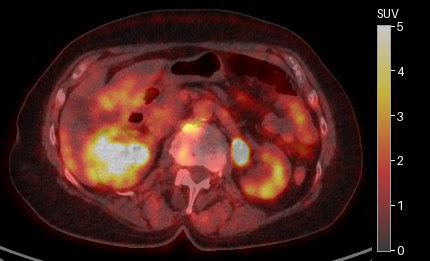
FDG PET/CT, axial slice; fused image.
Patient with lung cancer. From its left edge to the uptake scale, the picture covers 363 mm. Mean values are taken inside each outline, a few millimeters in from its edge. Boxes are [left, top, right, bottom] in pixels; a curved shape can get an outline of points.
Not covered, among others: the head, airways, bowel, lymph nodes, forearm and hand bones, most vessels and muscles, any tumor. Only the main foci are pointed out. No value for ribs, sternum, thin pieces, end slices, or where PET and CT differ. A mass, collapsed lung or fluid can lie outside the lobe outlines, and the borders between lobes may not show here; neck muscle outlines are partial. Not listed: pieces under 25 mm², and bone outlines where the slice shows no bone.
The slice passes through the abdomen.
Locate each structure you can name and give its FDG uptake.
Outlined structures:
Gallbladder: [66, 98, 121, 126]; SUVmean 1.2
Left kidney: [240, 143, 290, 197]; SUVmean 2.5
Right kidney: [94, 132, 156, 186]; SUVmean 4.6
Liver: [71, 60, 170, 114] and [58, 106, 97, 186]; SUVmean 1.7
Pancreas: [149, 86, 182, 119] and [217, 89, 227, 103]; SUVmean 1.6
Stomach: [163, 52, 224, 85]; SUVmean 0.4
Aorta: [192, 101, 211, 120]; SUVmean 2.1
Inferior vena cava: [154, 113, 176, 129]
Left deep back muscles: [197, 192, 258, 233]; SUVmean 1.1
Right deep back muscles: [115, 185, 184, 226]; SUVmean 1.0
Left psoas: [225, 162, 230, 175]
Right psoas: [160, 147, 170, 165]
Vertebrae (parts of two levels): [184, 126, 202, 138] and [174, 146, 225, 172] and [175, 170, 187, 184] and outline 185,176 194,184 208,180 209,185 197,191 190,212 187,212 190,188 182,182
Right ribs: [56, 91, 63, 103] and [50, 126, 54, 143] and [65, 170, 76, 184] and [119, 192, 132, 194]
Left ribs: [310, 92, 317, 103] and [320, 118, 326, 134] and [316, 163, 320, 178]
Increased uptake in or close to the right kidney lies at [92, 134, 147, 175]; peak above SUV 5, the top of the scale.
There is also increased uptake at [232, 139, 248, 164] (peak above SUV 5, the top of the scale).